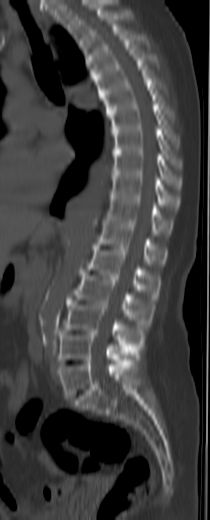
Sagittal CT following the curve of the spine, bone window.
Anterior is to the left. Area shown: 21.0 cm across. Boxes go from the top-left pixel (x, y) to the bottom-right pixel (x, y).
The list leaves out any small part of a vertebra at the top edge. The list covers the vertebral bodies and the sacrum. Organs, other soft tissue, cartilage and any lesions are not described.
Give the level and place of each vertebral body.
[{"structure": "C7", "location": "(49, 0) to (62, 11) (only partly shown)"}, {"structure": "T1", "location": "(60, 10) to (75, 24)"}, {"structure": "T2", "location": "(73, 23) to (91, 40)"}, {"structure": "T3", "location": "(83, 38) to (103, 56)"}, {"structure": "T4", "location": "(90, 54) to (117, 74)"}, {"structure": "T5", "location": "(95, 70) to (126, 91)"}, {"structure": "T6", "location": "(104, 85) to (134, 109)"}, {"structure": "T7", "location": "(111, 110) to (140, 129)"}, {"structure": "T8", "location": "(115, 133) to (142, 149)"}, {"structure": "T9", "location": "(114, 154) to (142, 174)"}, {"structure": "T10", "location": "(113, 175) to (141, 199)"}, {"structure": "T11", "location": "(108, 203) to (136, 224)"}, {"structure": "T12", "location": "(100, 225) to (130, 249)"}, {"structure": "L1", "location": "(90, 250) to (123, 276)"}, {"structure": "L2", "location": "(79, 275) to (113, 304)"}, {"structure": "L3", "location": "(66, 305) to (101, 330)"}, {"structure": "L4", "location": "(60, 335) to (92, 359)"}, {"structure": "L5", "location": "(59, 364) to (91, 394)"}, {"structure": "sacrum and coccyx", "location": "(74, 380) to (173, 494)"}]